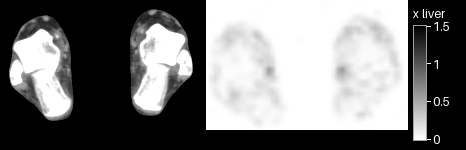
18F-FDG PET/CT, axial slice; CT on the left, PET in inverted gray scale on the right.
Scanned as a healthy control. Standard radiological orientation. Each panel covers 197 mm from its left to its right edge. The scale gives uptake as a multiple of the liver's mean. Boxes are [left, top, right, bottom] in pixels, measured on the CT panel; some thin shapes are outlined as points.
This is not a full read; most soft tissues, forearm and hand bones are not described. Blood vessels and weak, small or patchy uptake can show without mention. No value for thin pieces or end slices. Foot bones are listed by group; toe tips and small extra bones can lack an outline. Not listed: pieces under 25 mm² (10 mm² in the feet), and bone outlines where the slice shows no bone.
Ankle or foot level.
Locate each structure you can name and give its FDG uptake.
Left fibula, [176, 49, 190, 74], about 0.1 x liver. Right fibula: [11, 59, 24, 83]. The left tarsal bones are at [134, 24, 183, 110], about 0.1 x liver. The right tarsal bones are at [15, 29, 70, 116], about 0.1 x liver.